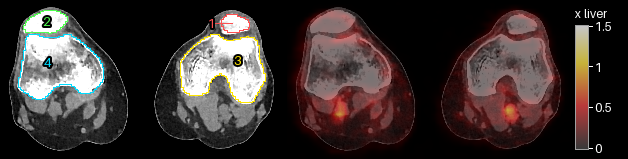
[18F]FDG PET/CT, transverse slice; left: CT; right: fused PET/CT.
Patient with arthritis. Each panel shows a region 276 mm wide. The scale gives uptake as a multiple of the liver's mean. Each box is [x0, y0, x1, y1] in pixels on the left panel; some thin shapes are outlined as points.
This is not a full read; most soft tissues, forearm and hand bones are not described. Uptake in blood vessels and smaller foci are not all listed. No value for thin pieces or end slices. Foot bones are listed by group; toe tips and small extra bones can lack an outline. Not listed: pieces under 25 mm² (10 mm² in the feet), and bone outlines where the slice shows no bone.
At or near the knees.
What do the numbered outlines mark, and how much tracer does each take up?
1: left patella, mean uptake 0.1 times the liver's
2: right patella, mean uptake 0.1 times the liver's
3: left femur, mean uptake 0.1 times the liver's
4: right femur, mean uptake 0.1 times the liver's